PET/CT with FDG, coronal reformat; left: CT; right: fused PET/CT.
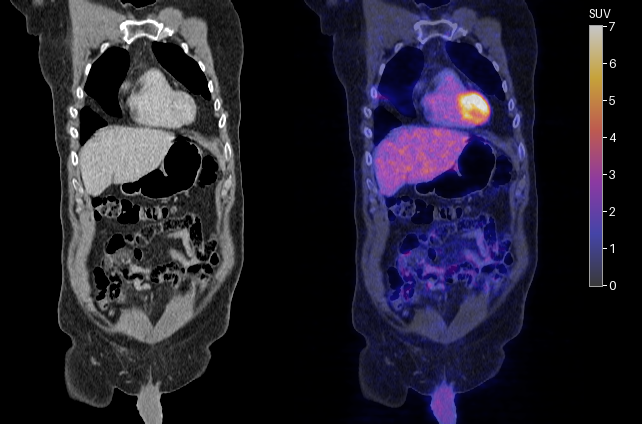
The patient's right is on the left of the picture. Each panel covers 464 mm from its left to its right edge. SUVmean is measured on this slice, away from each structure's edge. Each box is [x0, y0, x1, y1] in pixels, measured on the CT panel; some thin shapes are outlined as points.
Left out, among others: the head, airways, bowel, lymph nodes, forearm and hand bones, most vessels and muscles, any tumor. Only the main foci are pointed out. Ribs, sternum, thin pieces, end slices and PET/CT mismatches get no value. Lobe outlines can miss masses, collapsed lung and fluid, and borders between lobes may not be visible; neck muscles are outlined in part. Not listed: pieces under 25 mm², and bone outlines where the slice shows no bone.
The plane lies in the front part of the trunk.
The liver is at [80, 128, 174, 194], SUVmean 2.9. Right middle lobe, [85, 79, 121, 115] and [81, 109, 105, 143], SUVmean 0.8. Left upper lobe, [152, 43, 210, 98], SUVmean 0.5. The right upper lobe is at [85, 49, 128, 85], SUVmean 0.5. Stomach, [120, 139, 202, 198], SUVmean 0.4. Myocardium, [169, 90, 197, 125], SUVmean 6.6. Left ventricle, [178, 99, 193, 119], SUVmean 6.0. Right ventricle, [129, 69, 180, 128], SUVmean 2.3. Sternum at [121, 19, 161, 42]. The right ribs are at [101, 43, 107, 52] and [85, 64, 90, 74] and [77, 88, 81, 97] and [70, 107, 76, 117] and [70, 128, 77, 136] and [71, 152, 77, 164] and [72, 180, 75, 185]. Left ribs at [164, 26, 171, 33] and [181, 43, 187, 52] and [198, 62, 204, 70] and [208, 81, 212, 91] and [214, 99, 219, 110] and [219, 114, 224, 127] and [225, 144, 229, 157].